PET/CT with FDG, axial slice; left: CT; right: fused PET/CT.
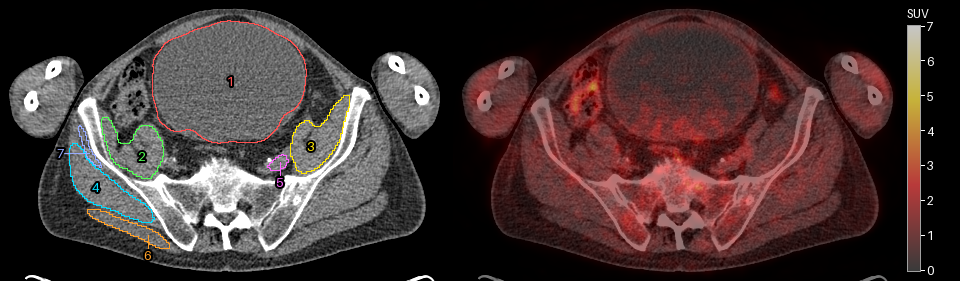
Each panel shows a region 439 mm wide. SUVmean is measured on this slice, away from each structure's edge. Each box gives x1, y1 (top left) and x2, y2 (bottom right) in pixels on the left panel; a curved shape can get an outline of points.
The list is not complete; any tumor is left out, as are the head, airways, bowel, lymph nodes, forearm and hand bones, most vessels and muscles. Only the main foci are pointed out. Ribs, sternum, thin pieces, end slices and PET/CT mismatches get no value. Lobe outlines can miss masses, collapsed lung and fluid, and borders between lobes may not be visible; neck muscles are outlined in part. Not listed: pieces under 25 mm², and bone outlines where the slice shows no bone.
The slice passes through the pelvis.
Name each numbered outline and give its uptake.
1: bladder, SUV up to 2.9 here
2: right iliopsoas muscle, mean SUV 1.2
3: left iliopsoas muscle, mean SUV 0.9
4: right gluteus medius, mean SUV 0.9
5: left iliac vein
6: right gluteus maximus, mean SUV 0.8
7: right gluteus minimus
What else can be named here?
Left iliac artery: x1=284 y1=146 x2=289 y2=154
Right iliac artery: x1=163 y1=151 x2=169 y2=161
Left paraspinal muscles: x1=235 y1=231 x2=258 y2=253; mean SUV 1.2
Right paraspinal muscles: x1=198 y1=229 x2=220 y2=251; mean SUV 0.9
Left gluteus maximus: outline 373,200 382,200 382,208 366,221 316,239 298,250 289,253 281,250 301,229 345,216; mean SUV 0.8
Left gluteus medius: outline 375,122 382,123 385,129 388,156 374,188 354,204 338,208 314,221 301,221 304,209 316,192 369,151; mean SUV 1.1
Left gluteus minimus: outline 366,106 372,119 365,151 351,164 338,168 355,145 361,112; mean SUV 1.0
Left iliac bone: outline 353,88 365,89 369,98 360,109 351,150 312,189 285,238 266,250 259,241 259,231 263,230 284,198 290,175 303,177 311,174 332,156 340,144; mean SUV 1.4
Right iliac bone: outline 87,97 95,99 103,144 112,162 122,172 142,182 160,175 158,187 188,220 197,236 191,250 179,247 167,235 141,194 96,156 78,111; mean SUV 1.4
Sacrum: x1=159 y1=160 x2=289 y2=247; mean SUV 1.7